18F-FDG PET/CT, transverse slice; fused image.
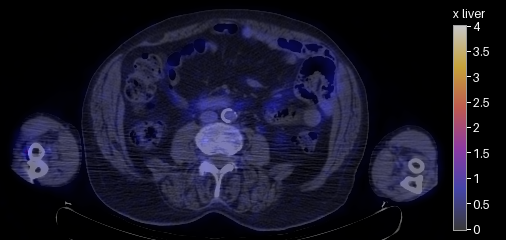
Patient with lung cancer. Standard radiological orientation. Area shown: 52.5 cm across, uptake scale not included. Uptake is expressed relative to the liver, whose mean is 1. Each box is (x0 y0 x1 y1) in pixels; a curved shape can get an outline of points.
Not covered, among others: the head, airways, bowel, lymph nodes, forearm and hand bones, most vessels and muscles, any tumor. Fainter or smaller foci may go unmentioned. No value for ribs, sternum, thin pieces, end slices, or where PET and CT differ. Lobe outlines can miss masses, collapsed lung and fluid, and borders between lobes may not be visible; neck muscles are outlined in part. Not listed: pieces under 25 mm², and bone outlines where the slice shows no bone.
The slice passes through the abdomen.
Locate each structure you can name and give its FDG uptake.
| Structure | Location | Uptake |
|---|---|---|
| aorta | (220 109 236 122) | - |
| inferior vena cava | (200 111 217 122) | - |
| left deep back muscles | (223 173 274 210) | mean uptake 0.2 times the liver's |
| right deep back muscles | (164 175 212 208) | mean uptake 0.2 times the liver's |
| left psoas | (246 131 268 165) | mean uptake 0.2 times the liver's |
| right psoas | (172 124 194 162) | mean uptake 0.3 times the liver's |
| vertebrae (parts of two levels) | (196 124 242 154) and (199 162 205 174) and outline 206,164 218,170 226,165 232,167 231,170 225,172 221,177 216,197 214,195 216,189 214,175 209,171 203,172 | mean uptake 0.5 times the liver's |